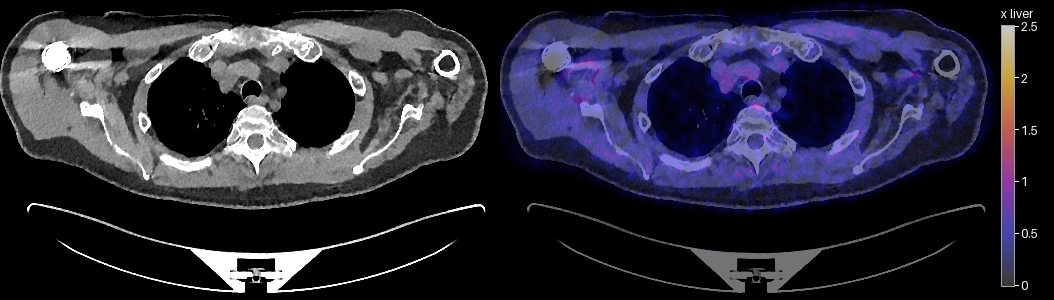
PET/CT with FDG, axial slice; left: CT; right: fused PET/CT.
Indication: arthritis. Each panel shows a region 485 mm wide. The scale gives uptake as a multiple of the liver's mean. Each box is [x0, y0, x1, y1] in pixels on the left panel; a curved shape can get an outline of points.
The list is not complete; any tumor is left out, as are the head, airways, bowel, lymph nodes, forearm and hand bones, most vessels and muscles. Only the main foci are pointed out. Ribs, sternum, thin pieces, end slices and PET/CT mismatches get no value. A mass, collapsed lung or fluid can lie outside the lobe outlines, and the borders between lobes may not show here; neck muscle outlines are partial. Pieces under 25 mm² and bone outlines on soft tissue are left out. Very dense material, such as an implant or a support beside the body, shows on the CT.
The slice passes through the chest.
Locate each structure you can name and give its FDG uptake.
On this slice:
- Left upper lobe: [273, 59, 355, 147]; mean uptake 0.2 times the liver's
- Right upper lobe: [147, 56, 243, 157]; mean uptake 0.2 times the liver's
- Left deep back muscles: [261, 155, 296, 180]; mean uptake 0.5 times the liver's
- Right deep back muscles: [215, 157, 253, 183]; mean uptake 0.5 times the liver's
- Left clavicle: [273, 43, 281, 51]
- Left humerus: [434, 49, 460, 76]; mean uptake 0.1 times the liver's
- Right humerus: [43, 42, 66, 68]; mean uptake 0.2 times the liver's
- Left scapula: outline 407,105 414,108 421,106 420,118 405,119 397,137 380,154 368,159 360,173 355,173 356,166 360,165 368,155 383,149 396,136 401,125 402,112
- Right scapula: outline 84,102 89,105 95,103 102,108 109,139 142,165 148,179 143,176 143,169 137,162 118,153 110,144 103,123 83,113 81,105
- Sternum: [224, 28, 280, 45]
- Vertebrae (parts of two levels): [238, 106, 272, 125] and outline 253,128 268,129 275,142 291,149 289,156 280,151 265,154 258,163 258,177 252,163 233,151 241,129; mean uptake 0.4 times the liver's
- Right ribs: [189, 32, 223, 61] and [144, 63, 160, 82] and [138, 112, 150, 131] and [229, 125, 237, 140] and [160, 155, 215, 171]
- Left ribs: [279, 31, 320, 60] and [349, 70, 365, 94] and [272, 126, 294, 148] and [329, 130, 357, 154]